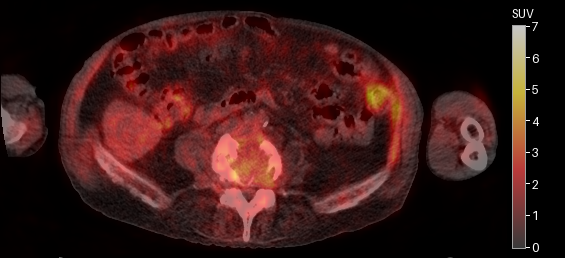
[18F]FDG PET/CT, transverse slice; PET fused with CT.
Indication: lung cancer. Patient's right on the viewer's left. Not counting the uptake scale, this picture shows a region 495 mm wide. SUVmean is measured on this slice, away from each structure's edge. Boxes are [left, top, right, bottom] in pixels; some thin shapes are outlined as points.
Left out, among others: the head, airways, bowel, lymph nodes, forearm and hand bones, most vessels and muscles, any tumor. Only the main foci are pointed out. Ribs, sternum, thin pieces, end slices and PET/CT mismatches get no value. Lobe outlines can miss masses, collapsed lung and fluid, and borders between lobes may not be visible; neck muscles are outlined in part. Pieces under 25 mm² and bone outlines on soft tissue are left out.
Lower abdomen, at the iliac crests.
| Structure | Location | Uptake |
|---|---|---|
| liver | [103, 100, 160, 159] | mean SUV 2.2 |
| left common iliac artery | [257, 111, 268, 126] | - |
| right common iliac artery | [243, 111, 256, 124] | - |
| IVC | [231, 120, 242, 129] | - |
| left paraspinal muscles | [255, 210, 311, 241] | mean SUV 0.6 |
| right paraspinal muscles | [174, 200, 240, 239] | mean SUV 0.8 |
| left psoas muscle | [284, 142, 307, 179] | mean SUV 0.8 |
| right psoas muscle | [175, 130, 211, 175] | mean SUV 1.3 |
| left iliac bone | outline 386,167 387,179 373,192 358,199 356,204 334,212 321,212 318,204 324,199 359,184 | mean SUV 1.3 |
| right iliac bone | outline 97,142 127,168 159,188 170,203 158,209 132,192 125,183 112,179 95,158 94,145 | mean SUV 1.5 |
| right humerus | [2, 109, 25, 144] | mean SUV 0.9 |
| vertebrae (parts of two levels) | [212, 134, 234, 174] and [261, 140, 280, 169] and [229, 150, 236, 156] and [212, 162, 253, 184] and [274, 168, 280, 176] and [220, 188, 240, 199] and [257, 190, 274, 206] and outline 234,191 240,193 248,204 257,193 263,193 270,205 254,214 247,241 243,238 243,217 234,207 221,201 | mean SUV 2.0 |
There is increased uptake outside the named organs at [367, 88, 385, 104] (SUV up to 5.0 here).